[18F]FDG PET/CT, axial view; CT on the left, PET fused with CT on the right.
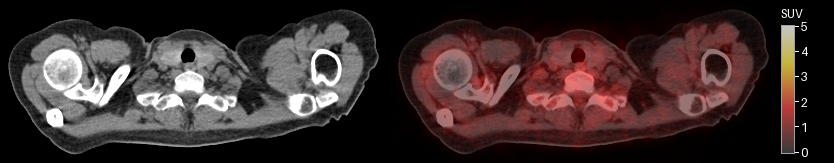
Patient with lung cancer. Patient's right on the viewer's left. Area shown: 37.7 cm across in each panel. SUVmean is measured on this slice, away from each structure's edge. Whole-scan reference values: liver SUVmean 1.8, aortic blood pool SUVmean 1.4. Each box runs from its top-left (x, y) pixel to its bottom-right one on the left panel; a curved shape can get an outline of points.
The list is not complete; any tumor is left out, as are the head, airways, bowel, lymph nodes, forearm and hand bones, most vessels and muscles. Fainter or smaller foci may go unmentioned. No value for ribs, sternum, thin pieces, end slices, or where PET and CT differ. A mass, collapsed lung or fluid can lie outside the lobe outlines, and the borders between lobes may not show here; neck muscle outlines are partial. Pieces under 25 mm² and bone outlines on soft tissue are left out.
Level of the thoracic inlet.
Structures:
Left thyroid lobe: (195, 49) to (212, 67)
Right thyroid lobe: (162, 48) to (182, 65); SUVmean about 0.8, below the liver
Left deep back muscles: (194, 107) to (220, 129); SUVmean about 1.0
Right deep back muscles: (154, 108) to (183, 127); SUVmean about 0.9
Left clavicle: (289, 95) to (316, 114); SUVmean about 0.6
Right clavicle: outline (124, 66) (128, 68) (124, 79) (108, 100) (98, 105) (112, 77)
Left humerus: (311, 49) to (341, 86); SUVmean about 0.4
Right humerus: (43, 49) to (82, 92); SUVmean about 0.4
Left scapula: (315, 89) to (336, 106)
Right scapula: (63, 78) to (102, 104) and (46, 108) to (62, 125); SUVmean about 0.7
Vertebrae (parts of two levels): (174, 70) to (204, 91) and (154, 95) to (181, 109) and (199, 95) to (227, 111); SUVmean about 1.5
Right rib: (138, 93) to (158, 104)
Left rib: (229, 98) to (235, 104)